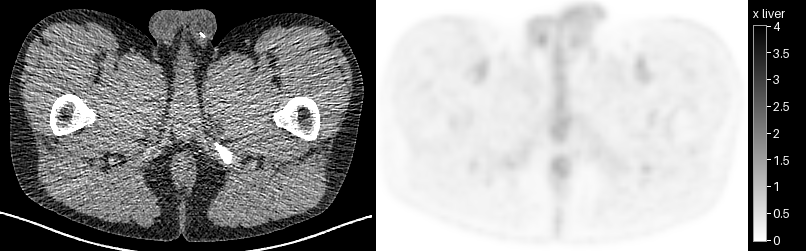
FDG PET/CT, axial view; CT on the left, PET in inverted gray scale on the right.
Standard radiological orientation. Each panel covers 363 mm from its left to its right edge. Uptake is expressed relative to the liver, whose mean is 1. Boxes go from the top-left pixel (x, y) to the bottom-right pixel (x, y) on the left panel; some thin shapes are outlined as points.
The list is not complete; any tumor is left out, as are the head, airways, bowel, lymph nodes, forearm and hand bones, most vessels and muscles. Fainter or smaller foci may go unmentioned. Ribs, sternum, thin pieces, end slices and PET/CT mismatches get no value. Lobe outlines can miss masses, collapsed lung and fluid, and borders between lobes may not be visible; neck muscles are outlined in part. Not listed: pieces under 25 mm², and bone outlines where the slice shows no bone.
Pelvis.
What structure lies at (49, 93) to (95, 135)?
Right femur, mean uptake 0.3 times the liver's.
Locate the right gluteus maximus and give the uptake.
At (40, 150) to (156, 222); mean uptake 0.2 times the liver's.
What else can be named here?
Right ischium: (142, 147) to (153, 159)
Left ischium: (213, 141) to (233, 163)
Left femur: (274, 96) to (320, 140); mean uptake 0.3 times the liver's
Left gluteus maximus: (211, 155) to (324, 225); mean uptake 0.2 times the liver's